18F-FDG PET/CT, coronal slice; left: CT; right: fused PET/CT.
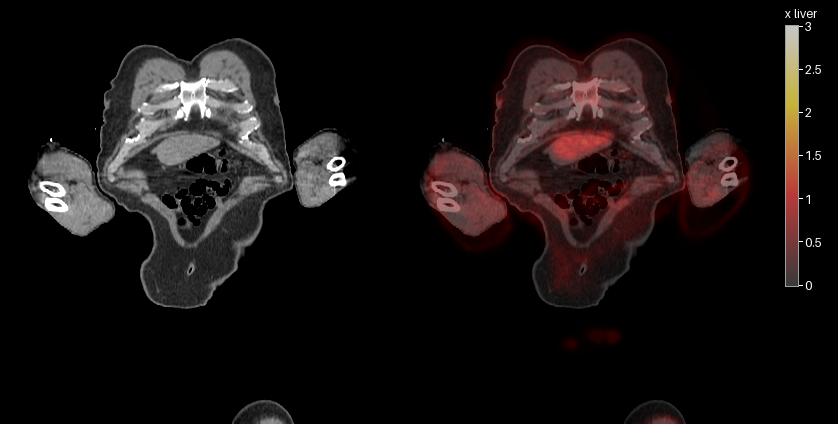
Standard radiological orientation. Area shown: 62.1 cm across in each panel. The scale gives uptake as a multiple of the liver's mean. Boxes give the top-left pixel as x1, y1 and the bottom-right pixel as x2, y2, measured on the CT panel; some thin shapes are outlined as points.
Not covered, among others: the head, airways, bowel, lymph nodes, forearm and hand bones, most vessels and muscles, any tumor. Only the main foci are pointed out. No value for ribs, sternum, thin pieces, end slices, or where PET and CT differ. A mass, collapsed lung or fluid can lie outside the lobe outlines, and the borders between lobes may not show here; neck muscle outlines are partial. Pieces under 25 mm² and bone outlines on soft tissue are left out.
The plane lies in the front part of the trunk.
Liver, x1=155 y1=135 x2=219 y2=164, here 0.8 times the whole liver's mean. The sternum is at x1=179 y1=79 x2=207 y2=117.